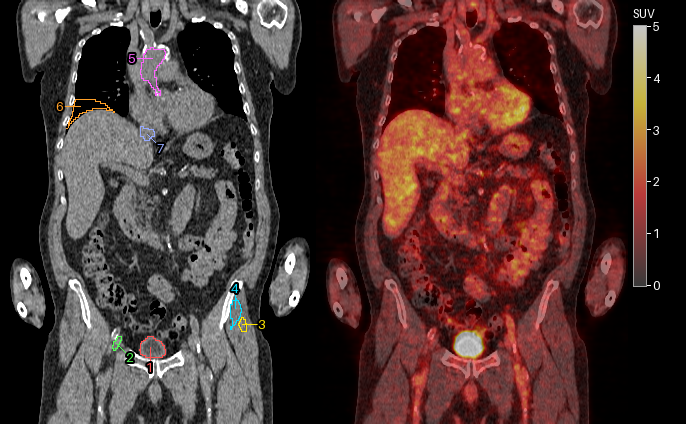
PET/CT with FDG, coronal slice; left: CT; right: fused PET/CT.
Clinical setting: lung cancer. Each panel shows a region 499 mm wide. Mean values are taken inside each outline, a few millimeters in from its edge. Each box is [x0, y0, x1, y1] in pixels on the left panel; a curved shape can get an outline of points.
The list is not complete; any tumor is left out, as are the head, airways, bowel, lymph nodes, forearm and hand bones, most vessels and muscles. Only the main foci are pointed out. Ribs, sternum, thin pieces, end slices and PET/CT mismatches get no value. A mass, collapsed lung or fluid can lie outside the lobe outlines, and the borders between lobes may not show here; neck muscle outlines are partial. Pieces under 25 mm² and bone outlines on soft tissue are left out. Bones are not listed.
The plane lies in the middle of the trunk.
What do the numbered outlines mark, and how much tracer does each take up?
1: urinary bladder, peak above SUV 5, the top of the scale
2: right external iliac or femoral vein
3: left gluteus medius
4: left gluteus minimus, SUVmean 0.8
5: aorta, SUVmean 1.8, below the liver
6: right lower lobe, SUVmean 0.6, well below the liver
7: inferior vena cava, SUVmean 2.5, similar to the liver
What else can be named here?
Liver: [61, 111, 152, 239]; SUVmean 2.4
Left lower lobe: [242, 116, 246, 119]
Right middle lobe: [75, 81, 128, 115]; SUVmean 0.7, well below the liver
Left upper lobe: [178, 23, 243, 115]; SUVmean 0.5, well below the liver
Right upper lobe: [76, 26, 129, 83]; SUVmean 0.5, well below the liver
Pancreas: [132, 186, 151, 228] and [190, 165, 215, 177]; SUVmean 1.2, below the liver
Stomach: [183, 133, 213, 158]; SUVmean 1.9, below the liver
Left thyroid lobe: [161, 2, 168, 20]
Right thyroid lobe: [141, 0, 148, 20]
Myocardium: outline 183,86 199,86 213,99 211,117 201,127 193,130 175,130 169,127 167,119 168,116 176,124 187,126 188,124 193,124 204,115 204,98 198,93 177,93; SUVmean 2.7, similar to the liver
Left atrium: [164, 103, 170, 112]
Right atrium: [129, 90, 161, 128]; SUVmean 1.9, below the liver
Left ventricle: [167, 94, 204, 125]; SUVmean 2.5, similar to the liver
Left external iliac or femoral artery: [191, 317, 199, 352]
Right external iliac or femoral artery: [110, 326, 119, 339]
Left external iliac or femoral vein: [188, 334, 195, 350]
Portal and splenic vein: outline 110,161 128,165 131,169 143,174 148,178 148,185 139,185 130,177 127,177 125,173 110,168 108,166 and [177, 171, 187, 177]; SUVmean 1.8, below the liver
Pulmonary artery: [157, 62, 175, 80]; SUVmean 2.1, similar to the liver
Right gluteus minimus: [72, 295, 81, 331]; SUVmean 0.9
Left iliopsoas: [200, 289, 226, 370]; SUVmean 0.9
Right iliopsoas: [86, 302, 109, 370]; SUVmean 0.8